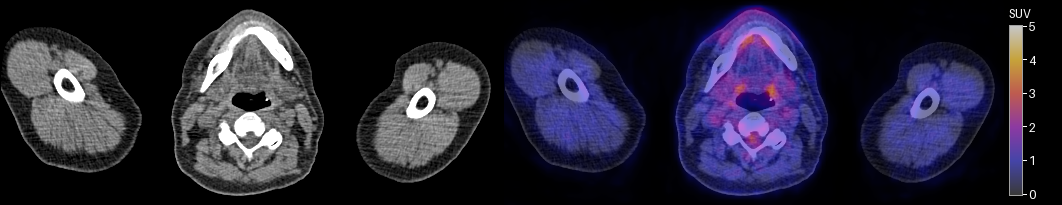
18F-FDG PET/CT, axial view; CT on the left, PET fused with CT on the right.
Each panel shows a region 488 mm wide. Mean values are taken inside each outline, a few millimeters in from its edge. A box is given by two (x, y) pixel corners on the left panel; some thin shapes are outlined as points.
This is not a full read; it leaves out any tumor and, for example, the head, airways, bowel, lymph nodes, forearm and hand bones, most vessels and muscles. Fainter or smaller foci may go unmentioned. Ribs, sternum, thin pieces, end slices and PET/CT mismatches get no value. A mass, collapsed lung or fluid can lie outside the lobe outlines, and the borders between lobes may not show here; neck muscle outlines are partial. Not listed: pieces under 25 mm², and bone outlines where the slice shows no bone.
Level of the middle cervical spine.
| Structure | Location | Uptake |
|---|---|---|
| left humerus | (406, 88)-(435, 119) | SUVmean 0.7 |
| right humerus | (54, 69)-(84, 102) | SUVmean 0.7 |
| cervical vertebrae (parts of two levels) | (235, 112)-(260, 131) and (220, 121)-(227, 127) and (235, 124)-(243, 134) and (255, 124)-(263, 134) and outline (224, 125) (246, 149) (256, 146) (263, 135) (272, 129) (279, 133) (280, 142) (274, 148) (268, 144) (257, 147) (249, 158) (235, 140) (226, 137) (220, 139) and (223, 138)-(231, 144) | - |